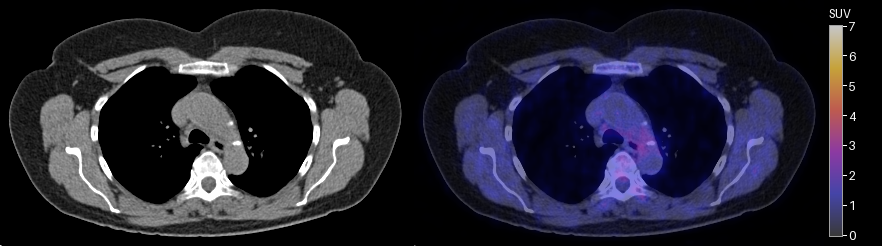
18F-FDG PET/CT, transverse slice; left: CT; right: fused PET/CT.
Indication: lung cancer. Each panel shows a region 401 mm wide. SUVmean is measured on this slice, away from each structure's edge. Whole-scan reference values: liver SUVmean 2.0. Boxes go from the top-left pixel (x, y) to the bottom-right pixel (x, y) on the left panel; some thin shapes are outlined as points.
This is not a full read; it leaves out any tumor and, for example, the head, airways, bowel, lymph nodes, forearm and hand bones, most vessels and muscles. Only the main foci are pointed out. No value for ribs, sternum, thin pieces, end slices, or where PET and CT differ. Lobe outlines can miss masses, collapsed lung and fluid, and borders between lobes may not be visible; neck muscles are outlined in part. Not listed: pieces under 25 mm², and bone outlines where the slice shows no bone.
Chest.
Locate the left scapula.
Outline (346, 137) (348, 141) (335, 149) (335, 163) (326, 177) (308, 193) (304, 203) (298, 204) (331, 165) (334, 141).
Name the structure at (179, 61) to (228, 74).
Sternum.
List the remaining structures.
Vertebrae (parts of two levels): (194, 151) to (221, 172) and outline (197, 173) (218, 173) (221, 184) (238, 191) (241, 197) (220, 193) (210, 200) (196, 195) (177, 201) (180, 194) (186, 193) (197, 183)
Right deep back muscles: (176, 199) to (206, 217); SUVmean 1.2
Right scapula: outline (67, 147) (79, 149) (81, 170) (84, 177) (106, 197) (117, 211) (113, 211) (105, 199) (82, 178) (79, 173) (78, 158) (74, 154) (67, 152)
Right ribs: (123, 67) to (144, 83) and (96, 97) to (107, 110) and (91, 127) to (98, 141) and (100, 157) to (112, 180) and (184, 171) to (195, 192)
Left lower lobe: outline (230, 176) (236, 176) (239, 181) (245, 184) (258, 185) (259, 187) (279, 187) (275, 192) (267, 195) (256, 195) (234, 184) (230, 180)
Left ribs: (265, 65) to (287, 84) and (304, 97) to (315, 110) and (313, 127) to (318, 144) and (299, 156) to (310, 175) and (221, 172) to (231, 187)
Right upper lobe: (99, 68) to (201, 192); SUVmean 0.4, well below the liver
Left upper lobe: (213, 67) to (312, 186); SUVmean 0.4, well below the liver
Aorta: (191, 93) to (247, 173); SUVmean 1.2, below the liver
Left deep back muscles: (214, 196) to (246, 215); SUVmean 0.8
Right lower lobe: (134, 167) to (190, 201)